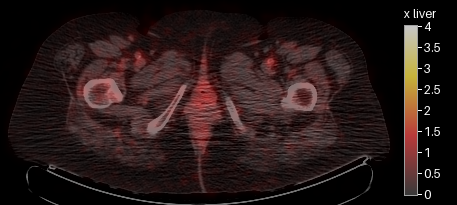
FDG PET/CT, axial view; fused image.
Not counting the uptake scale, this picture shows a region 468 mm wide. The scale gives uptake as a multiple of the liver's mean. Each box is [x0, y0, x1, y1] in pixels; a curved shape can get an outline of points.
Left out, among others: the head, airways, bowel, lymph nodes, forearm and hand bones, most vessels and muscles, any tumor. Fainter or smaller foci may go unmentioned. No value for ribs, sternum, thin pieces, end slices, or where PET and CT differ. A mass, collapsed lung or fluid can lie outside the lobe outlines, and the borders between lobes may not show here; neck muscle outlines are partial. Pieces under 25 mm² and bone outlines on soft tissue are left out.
Pelvic level.
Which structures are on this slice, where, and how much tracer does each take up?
| Structure | Location | Uptake |
|---|---|---|
| left gluteus maximus | [242, 120, 333, 170] | about 0.2 x liver |
| right gluteus maximus | [70, 114, 162, 166] | about 0.2 x liver |
| right iliopsoas muscle | [112, 73, 120, 81] | - |
| left ischiopubic ramus and ischium | outline 226,97 231,101 245,129 243,132 236,126 230,116 225,102 | - |
| right ischiopubic ramus and ischium | outline 183,85 186,87 168,120 156,133 149,136 146,132 147,125 169,106 | - |
| left femur | [281, 82, 316, 111] | about 0.5 x liver |
| right femur | [83, 78, 121, 108] | about 0.6 x liver |